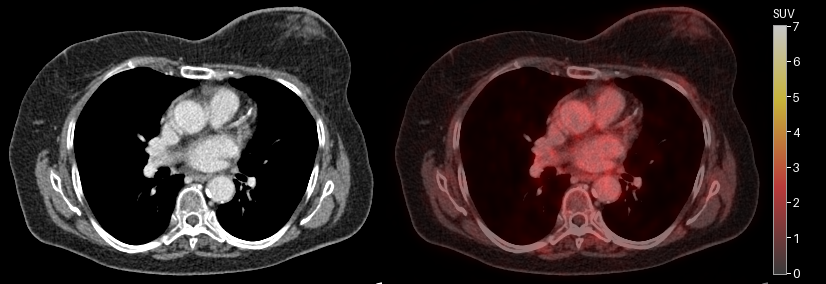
[18F]FDG PET/CT, axial slice; CT on the left, PET fused with CT on the right.
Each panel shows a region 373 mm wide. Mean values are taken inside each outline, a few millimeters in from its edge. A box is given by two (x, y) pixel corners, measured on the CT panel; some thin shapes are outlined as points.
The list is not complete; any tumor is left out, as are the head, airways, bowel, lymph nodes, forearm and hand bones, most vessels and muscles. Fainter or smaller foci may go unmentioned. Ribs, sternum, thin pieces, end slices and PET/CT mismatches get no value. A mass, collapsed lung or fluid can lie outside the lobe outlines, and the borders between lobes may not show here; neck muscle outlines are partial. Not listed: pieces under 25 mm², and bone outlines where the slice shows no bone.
Thoracic level.
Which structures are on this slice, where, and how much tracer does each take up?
Left lower lobe (217, 176)-(307, 241): SUVmean about 0.4. Right lower lobe, (82, 169)-(182, 244), SUVmean about 0.5. Right middle lobe, (89, 109)-(158, 172), SUVmean about 0.4. Left upper lobe, (231, 77)-(318, 181), SUVmean about 0.4. The right upper lobe is at outline (137, 68) (151, 69) (175, 79) (194, 80) (196, 84) (172, 98) (159, 121) (137, 118) (118, 108) (103, 110) (91, 123) (88, 138) (104, 159) (105, 168) (80, 178) (74, 134) (86, 103) (106, 80), SUVmean about 0.4. The left atrium is at (188, 137)-(233, 168), SUVmean about 1.8. The aorta is at (174, 100)-(205, 133) and (206, 176)-(234, 202), SUVmean about 1.8. Junction of the right ventricular outflow tract and the main pulmonary artery, (208, 88)-(238, 124), SUVmean about 1.9. Pulmonary artery: (151, 159)-(165, 167). Left deep back muscles, (197, 236)-(224, 252), SUVmean about 1.1. Right deep back muscles at (165, 237)-(188, 252). Left scapula: (302, 181)-(333, 223). The right scapula is at (50, 173)-(79, 212). Sternum at (181, 66)-(211, 78). Vertebrae (parts of two levels), (165, 186)-(222, 244) and (189, 237)-(196, 247), SUVmean about 1.3. Right ribs at (105, 66)-(127, 79) and (68, 123)-(73, 148) and (72, 166)-(82, 201) and outline (92, 222) (115, 240) (132, 246) (159, 240) (173, 228) (161, 244) (139, 252) (125, 252) (106, 241). The left ribs are at (279, 79)-(301, 95) and (317, 120)-(324, 145) and (306, 166)-(318, 201) and outline (210, 212) (225, 232) (248, 242) (268, 239) (287, 227) (275, 241) (264, 247) (242, 247) (223, 239) (209, 222).